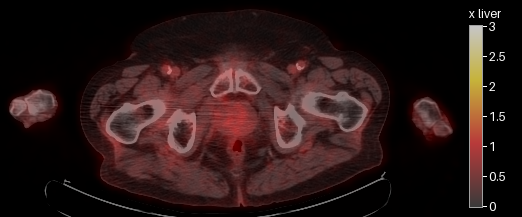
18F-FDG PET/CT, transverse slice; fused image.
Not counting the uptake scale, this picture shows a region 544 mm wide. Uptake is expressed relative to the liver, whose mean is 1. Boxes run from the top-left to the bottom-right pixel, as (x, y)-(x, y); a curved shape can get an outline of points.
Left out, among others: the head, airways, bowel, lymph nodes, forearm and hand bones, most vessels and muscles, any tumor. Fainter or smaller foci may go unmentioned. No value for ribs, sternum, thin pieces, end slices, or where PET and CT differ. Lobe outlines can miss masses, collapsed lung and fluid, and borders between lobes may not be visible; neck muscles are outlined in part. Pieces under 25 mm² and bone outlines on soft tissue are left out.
Pelvic level.
Left femoral artery: (296, 61)-(305, 69). The right femoral artery is at (162, 66)-(170, 73). The left femoral vein is at (287, 64)-(296, 72). Right femoral vein at (172, 67)-(178, 74). Left gluteus maximus (250, 135)-(357, 194): about 0.3 x liver. The right gluteus maximus is at (117, 149)-(223, 196), about 0.3 x liver. Left iliopsoas muscle, (309, 68)-(332, 89), about 0.3 x liver. Right iliopsoas muscle (135, 75)-(159, 94): about 0.4 x liver. Left ischium, (274, 107)-(305, 148), about 0.4 x liver. Left pubis (235, 68)-(260, 94): about 0.5 x liver. The right ischium is at (168, 113)-(195, 152), about 0.3 x liver. Right pubis, (210, 69)-(232, 97), about 0.5 x liver. The left femur is at (301, 89)-(366, 131), about 0.2 x liver. Right femur, (106, 98)-(166, 143), about 0.2 x liver.